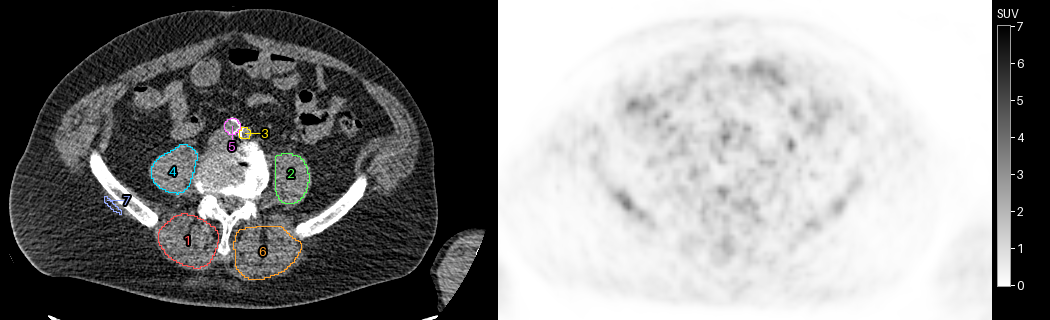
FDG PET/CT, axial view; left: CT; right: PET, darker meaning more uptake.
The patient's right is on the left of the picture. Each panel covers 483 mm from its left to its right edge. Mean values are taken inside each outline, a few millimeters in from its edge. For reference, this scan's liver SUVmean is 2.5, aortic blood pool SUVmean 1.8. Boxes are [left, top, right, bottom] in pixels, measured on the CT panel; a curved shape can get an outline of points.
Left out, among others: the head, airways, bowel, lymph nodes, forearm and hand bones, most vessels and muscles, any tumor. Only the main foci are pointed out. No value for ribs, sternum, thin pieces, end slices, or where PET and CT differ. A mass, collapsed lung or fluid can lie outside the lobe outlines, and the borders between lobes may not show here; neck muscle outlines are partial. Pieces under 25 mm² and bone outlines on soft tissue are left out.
Lower abdomen, at the iliac crests.
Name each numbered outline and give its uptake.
1: right paraspinal muscles, mean SUV 0.7
2: left psoas muscle, mean SUV 0.8
3: left common iliac artery
4: right psoas muscle, mean SUV 1.0
5: right common iliac artery, mean SUV 1.8, below the liver
6: left paraspinal muscles, mean SUV 0.7
7: right gluteus medius
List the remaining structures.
Left iliac bone: outline 360,175 367,177 367,187 361,199 347,213 310,236 303,237 297,231 300,224 333,206; mean SUV 1.3
Right iliac bone: outline 94,151 113,179 156,215 153,227 146,227 137,220 103,188 90,167 90,155; mean SUV 1.8
Vertebrae (parts of two levels): [223, 148, 268, 197] and [197, 195, 215, 216] and outline 213,203 226,215 243,208 248,208 250,212 248,217 240,217 231,226 225,254 217,251 222,240 222,223 205,213 and [246, 203, 256, 216]; mean SUV 1.2